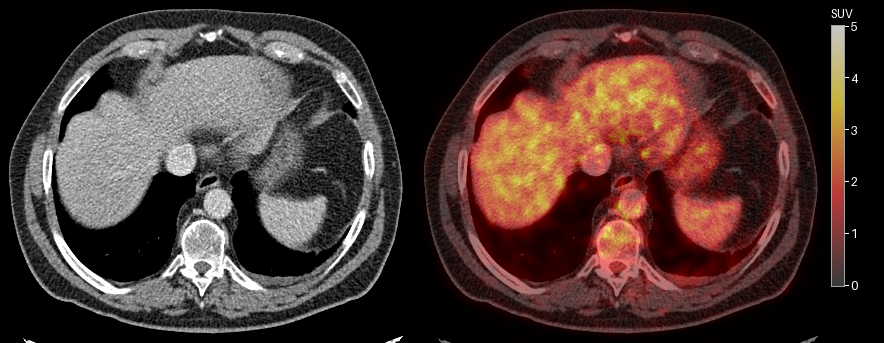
FDG PET/CT, axial slice; CT on the left, PET fused with CT on the right.
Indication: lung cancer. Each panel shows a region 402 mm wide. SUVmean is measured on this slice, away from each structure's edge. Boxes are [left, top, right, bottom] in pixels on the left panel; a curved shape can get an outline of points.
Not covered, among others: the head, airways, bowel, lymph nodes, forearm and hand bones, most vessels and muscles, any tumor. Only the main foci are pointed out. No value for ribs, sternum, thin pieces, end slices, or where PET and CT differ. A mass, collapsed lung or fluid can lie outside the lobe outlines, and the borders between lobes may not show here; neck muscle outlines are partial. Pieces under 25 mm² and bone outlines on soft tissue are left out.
Level of the lung bases and upper abdomen.
Outlined structures:
- Liver: [56, 55, 276, 225]; SUVmean about 2.5
- Left lower lobe: outline 242,171 246,172 252,189 259,224 274,242 290,251 307,254 318,254 338,243 320,265 306,275 286,282 264,281 244,267 233,241 239,227 239,212 233,201 234,186 231,182 234,175; SUVmean about 0.6
- Right lower lobe: [53, 172, 193, 281] and [60, 126, 64, 136]; SUVmean about 0.6
- Right middle lobe: outline 103,66 106,66 104,73 109,82 106,90 98,95 92,107 77,111 62,127 63,115 74,97
- Left upper lobe: [344, 103, 353, 116]
- Spleen: [259, 191, 326, 245]; SUVmean about 2.0
- Stomach: [259, 131, 300, 184]
- Aorta: [204, 189, 232, 218]; SUVmean about 1.9
- Inferior vena cava: [165, 145, 195, 176]; SUVmean about 1.9
- Left deep back muscles: [207, 283, 261, 311]; SUVmean about 0.7
- Right deep back muscles: [136, 280, 195, 307]; SUVmean about 0.5
- Vertebrae (parts of two levels): [180, 220, 224, 276] and [188, 276, 212, 295]; SUVmean about 2.2
- Right ribs: [59, 75, 87, 110] and [43, 151, 52, 193] and outline 56,235 88,271 114,288 129,291 110,293 88,282 63,256 and [163, 255, 183, 276]
- Left ribs: [341, 78, 361, 107] and [365, 143, 373, 178] and outline 361,212 363,212 363,222 360,230 340,259 328,270 344,250 344,242 348,232 356,221 357,215 and outline 225,257 258,287 247,287 234,279 230,271 223,265